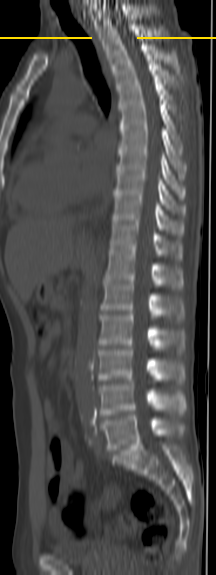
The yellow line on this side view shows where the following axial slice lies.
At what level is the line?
The slice is at T2.
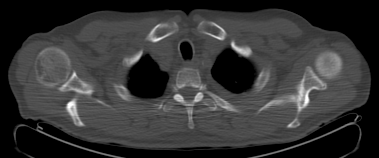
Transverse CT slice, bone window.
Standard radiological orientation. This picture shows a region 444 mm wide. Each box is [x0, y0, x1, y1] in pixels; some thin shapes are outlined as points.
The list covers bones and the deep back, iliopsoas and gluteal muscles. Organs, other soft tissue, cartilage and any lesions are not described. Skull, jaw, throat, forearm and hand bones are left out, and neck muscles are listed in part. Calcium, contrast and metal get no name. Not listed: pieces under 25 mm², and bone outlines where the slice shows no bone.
On this slice:
- T2: [175, 68, 201, 89] and [176, 99, 199, 127]
- Part of T3: [204, 99, 216, 109] and [194, 92, 202, 100] and [163, 103, 170, 110] and [174, 94, 182, 99]
- Left rib 1: [231, 42, 250, 56]
- Left rib 2: [254, 69, 268, 91]
- Left rib 3: [203, 86, 237, 111]
- Right rib 1: [123, 50, 141, 67]
- Right rib 2: [115, 85, 131, 100]
- Left clavicle: [199, 21, 228, 39]
- Right clavicle: [145, 23, 176, 41]
- Left humerus: [313, 50, 342, 82]
- Right humerus: [35, 47, 72, 88]
- Left scapula: outline 308,66 327,85 324,89 313,89 309,92 309,104 299,114 299,123 289,127 296,117 296,108 291,103 272,105 271,101 292,93 293,87
- Right scapula: [57, 70, 94, 125]
- Left paraspinal muscles: [195, 105, 219, 127]
- Right paraspinal muscles: [160, 104, 185, 126]